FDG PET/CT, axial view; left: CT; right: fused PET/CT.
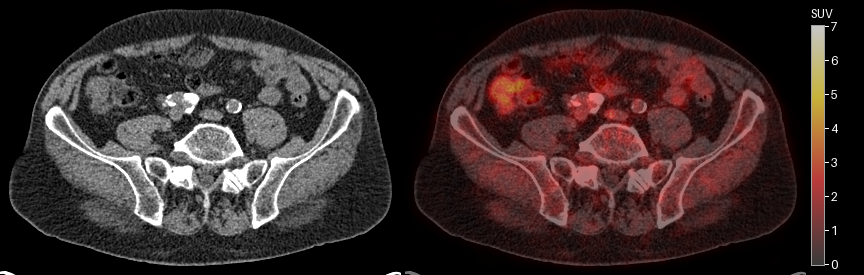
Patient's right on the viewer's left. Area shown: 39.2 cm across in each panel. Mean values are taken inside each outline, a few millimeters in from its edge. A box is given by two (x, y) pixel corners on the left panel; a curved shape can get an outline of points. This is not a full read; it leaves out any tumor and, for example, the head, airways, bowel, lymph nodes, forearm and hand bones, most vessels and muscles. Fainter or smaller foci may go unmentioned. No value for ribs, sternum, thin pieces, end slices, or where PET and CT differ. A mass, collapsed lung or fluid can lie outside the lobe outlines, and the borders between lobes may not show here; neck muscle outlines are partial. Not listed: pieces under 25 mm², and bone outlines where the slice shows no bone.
Pelvic level.
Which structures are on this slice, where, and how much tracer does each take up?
| Structure | Location | Uptake |
|---|---|---|
| left iliac artery | (226, 99)-(240, 112) | - |
| right iliac artery | (163, 92)-(197, 108) | SUVmean 2.1 |
| left iliac vein | (201, 109)-(223, 121) | - |
| right iliac vein | (169, 107)-(182, 120) | - |
| left deep back muscles | (212, 198)-(246, 232) | SUVmean 0.7 |
| right deep back muscles | (166, 190)-(200, 232) | SUVmean 0.7 |
| left gluteus maximus | (283, 198)-(326, 225) | SUVmean 0.7 |
| right gluteus maximus | (77, 199)-(134, 231) | SUVmean 0.8 |
| left gluteus medius | (283, 122)-(359, 203) | SUVmean 1.2 |
| right gluteus medius | outline (46, 133) (59, 138) (78, 155) (125, 179) (133, 195) (131, 198) (120, 205) (67, 180) (47, 152) | SUVmean 1.0 |
| left iliopsoas | (243, 109)-(283, 144) and outline (329, 104) (330, 121) (316, 144) (290, 155) (275, 154) (294, 138) (308, 138) | SUVmean 0.8 |
| right iliopsoas | (103, 116)-(162, 155) | SUVmean 0.8 |
| left ilium | outline (341, 89) (354, 96) (359, 111) (354, 113) (339, 137) (286, 175) (276, 196) (276, 217) (254, 228) (252, 202) (258, 185) (269, 171) (270, 161) (302, 155) (321, 140) | SUVmean 1.1 |
| right ilium | outline (53, 105) (60, 107) (72, 129) (97, 152) (115, 158) (139, 156) (146, 177) (153, 182) (163, 202) (160, 226) (152, 225) (135, 214) (134, 189) (123, 172) (75, 148) (47, 126) (46, 115) | SUVmean 1.1 |
| sacrum | (144, 158)-(191, 183) and (224, 159)-(266, 188) | SUVmean 1.1 |
| vertebra | (174, 124)-(242, 163) and (177, 176)-(191, 188) and (223, 179)-(237, 192) and (204, 196)-(208, 205) | SUVmean 1.4 |